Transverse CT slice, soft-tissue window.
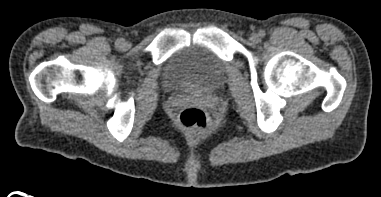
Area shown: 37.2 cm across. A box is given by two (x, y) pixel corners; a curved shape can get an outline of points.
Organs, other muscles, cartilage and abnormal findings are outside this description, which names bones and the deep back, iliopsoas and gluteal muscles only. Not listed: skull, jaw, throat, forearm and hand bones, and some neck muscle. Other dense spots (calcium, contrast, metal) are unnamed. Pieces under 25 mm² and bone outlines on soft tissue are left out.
Pelvis.
On this slice:
Left acetabulum, ischium and pubis: outline (208, 26) (226, 32) (256, 58) (253, 66) (256, 83) (263, 92) (270, 87) (284, 95) (284, 105) (279, 109) (282, 119) (273, 131) (263, 131) (257, 123) (247, 55) (234, 51) (232, 59) (220, 59) (193, 42) (196, 30)
Right pubis: (147, 29)-(189, 63)
Right ischium: (106, 98)-(133, 140)
Left femur: (264, 51)-(346, 111)
Right femur: (29, 56)-(115, 102)
Left gluteus maximus: outline (322, 113) (336, 113) (339, 117) (338, 125) (327, 136) (272, 156) (222, 165) (214, 163) (214, 150) (222, 144) (273, 137) (293, 124)
Right gluteus maximus: outline (45, 106) (89, 118) (116, 143) (159, 141) (167, 144) (175, 157) (163, 162) (111, 153) (81, 137) (48, 128) (40, 119) (39, 112)
Left iliopsoas muscle: (270, 27)-(303, 49)
Right iliopsoas muscle: (79, 38)-(110, 59)